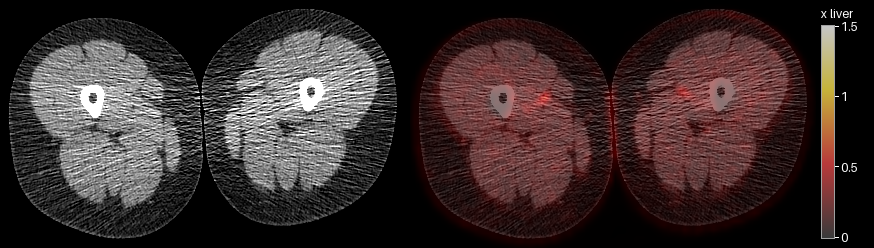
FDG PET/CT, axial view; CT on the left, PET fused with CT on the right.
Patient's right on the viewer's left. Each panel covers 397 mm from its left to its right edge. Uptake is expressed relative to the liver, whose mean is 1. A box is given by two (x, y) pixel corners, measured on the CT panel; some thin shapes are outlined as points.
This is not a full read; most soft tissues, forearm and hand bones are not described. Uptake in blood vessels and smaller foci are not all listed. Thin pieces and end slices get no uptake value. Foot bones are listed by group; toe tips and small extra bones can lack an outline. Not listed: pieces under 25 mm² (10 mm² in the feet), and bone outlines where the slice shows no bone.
The slice passes through the thighs.
[{"structure": "left femur", "location": "(299, 77)-(324, 111)", "uptake": "mean uptake 0.1 times the liver's"}, {"structure": "right femur", "location": "(80, 84)-(104, 117)", "uptake": "mean uptake 0.1 times the liver's"}]